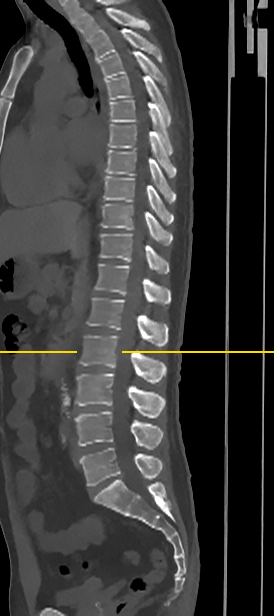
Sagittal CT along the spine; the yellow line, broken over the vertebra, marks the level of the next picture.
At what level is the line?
The line runs through the body of L2.
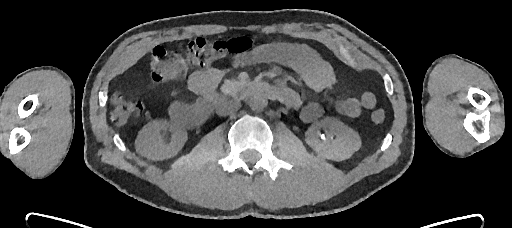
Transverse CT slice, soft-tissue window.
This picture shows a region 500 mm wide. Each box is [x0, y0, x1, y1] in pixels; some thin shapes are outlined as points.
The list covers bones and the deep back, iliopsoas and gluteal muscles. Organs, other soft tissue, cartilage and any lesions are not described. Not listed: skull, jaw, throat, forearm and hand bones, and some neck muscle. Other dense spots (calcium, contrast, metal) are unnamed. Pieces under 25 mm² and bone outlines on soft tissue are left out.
On this slice:
- L2 vertebra: [221, 116, 291, 178]
- Left 10th rib: [385, 74, 391, 93]
- Left 11th rib: [381, 134, 391, 149]
- Right 10th rib: [98, 92, 106, 105]
- Right 11th rib: [114, 134, 123, 148]
- Left deep back muscles: [257, 166, 342, 207]
- Right deep back muscles: [166, 169, 247, 207]
- Left psoas: [275, 123, 303, 156]
- Right psoas: [197, 126, 223, 156]